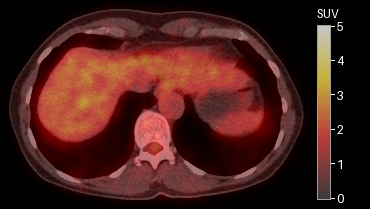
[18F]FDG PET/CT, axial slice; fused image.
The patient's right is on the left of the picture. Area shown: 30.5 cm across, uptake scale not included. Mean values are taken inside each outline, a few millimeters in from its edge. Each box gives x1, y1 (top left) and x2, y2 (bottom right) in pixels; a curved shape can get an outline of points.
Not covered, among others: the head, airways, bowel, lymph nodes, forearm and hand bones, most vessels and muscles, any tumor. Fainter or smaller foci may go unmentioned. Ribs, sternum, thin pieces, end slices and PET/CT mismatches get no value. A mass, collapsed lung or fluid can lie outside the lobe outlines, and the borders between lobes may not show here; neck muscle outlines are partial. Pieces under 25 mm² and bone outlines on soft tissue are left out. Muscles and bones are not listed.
Level of the lung bases and upper abdomen.
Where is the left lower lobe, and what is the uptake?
Outline 253,55 259,55 269,66 281,100 275,144 256,164 245,170 230,174 203,170 177,150 174,125 185,111 187,98 195,121 205,131 229,142 255,137 268,117 268,102 259,78 239,64 243,57; SUVmean 0.4, well below the liver.
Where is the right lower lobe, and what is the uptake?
Outline 65,42 71,45 48,69 36,94 33,111 42,130 57,142 84,145 101,137 111,127 126,94 148,94 155,98 152,105 143,107 136,115 132,150 110,173 76,176 60,170 46,158 32,133 29,102 40,65; SUVmean 0.6, well below the liver.
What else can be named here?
Spleen: x1=211 y1=111 x2=262 y2=136; SUVmean 1.6, below the liver
Stomach: x1=196 y1=83 x2=253 y2=121; SUVmean 0.8, well below the liver
Right middle lobe: x1=68 y1=34 x2=115 y2=47
Left upper lobe: x1=233 y1=40 x2=258 y2=56
Aorta: x1=157 y1=92 x2=184 y2=119; SUVmean 1.5, below the liver
Inferior vena cava: x1=126 y1=77 x2=148 y2=91; SUVmean 1.4, below the liver
Liver: x1=37 y1=46 x2=158 y2=141 and x1=185 y1=65 x2=247 y2=88; SUVmean 2.2
Right ventricle: x1=183 y1=48 x2=208 y2=62